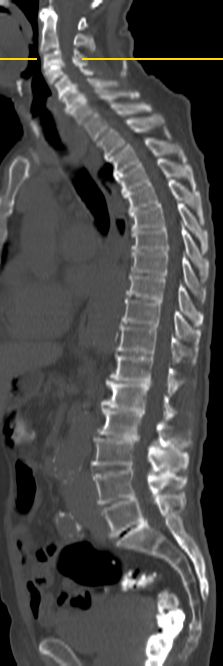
Sagittal CT along the spine; the yellow line, broken over the vertebra, marks the level of the next picture.
The line runs through the body of C3.
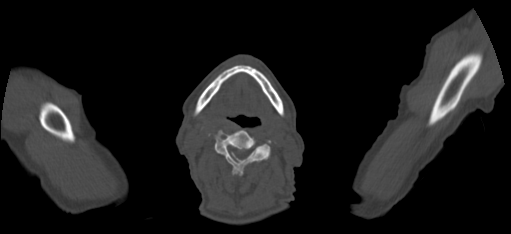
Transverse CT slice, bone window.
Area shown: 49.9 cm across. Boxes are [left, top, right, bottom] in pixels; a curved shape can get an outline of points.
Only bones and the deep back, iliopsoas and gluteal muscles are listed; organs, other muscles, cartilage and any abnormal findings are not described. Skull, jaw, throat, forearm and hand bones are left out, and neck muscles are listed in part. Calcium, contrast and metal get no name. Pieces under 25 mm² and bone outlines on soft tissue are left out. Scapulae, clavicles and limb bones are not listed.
[{"structure": "C3 vertebra", "location": "[215, 130, 267, 176]"}, {"structure": "part of C4", "location": "[257, 144, 270, 156]"}]